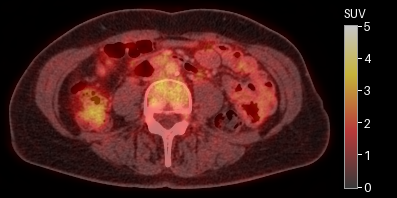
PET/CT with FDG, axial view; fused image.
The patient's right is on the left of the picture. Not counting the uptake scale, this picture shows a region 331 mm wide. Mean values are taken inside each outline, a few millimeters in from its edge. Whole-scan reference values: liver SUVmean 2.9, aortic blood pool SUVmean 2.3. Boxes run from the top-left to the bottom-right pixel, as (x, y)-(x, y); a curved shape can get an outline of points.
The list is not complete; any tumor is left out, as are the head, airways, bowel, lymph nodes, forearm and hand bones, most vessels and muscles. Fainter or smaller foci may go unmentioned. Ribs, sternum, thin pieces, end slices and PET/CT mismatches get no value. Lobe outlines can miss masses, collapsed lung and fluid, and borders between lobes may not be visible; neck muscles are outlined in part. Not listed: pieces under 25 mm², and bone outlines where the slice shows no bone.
The slice passes through the abdomen.
Outlined structures:
Aorta: (165, 62)-(179, 74)
IVC: (152, 70)-(161, 77)
Left paraspinal muscles: (175, 133)-(237, 175); mean SUV 0.9
Right paraspinal muscles: (95, 133)-(161, 172); mean SUV 0.8
Left psoas muscle: (194, 79)-(221, 118); mean SUV 1.1
Right psoas muscle: (114, 79)-(141, 117); mean SUV 1.0
Vertebra: (145, 79)-(191, 166); mean SUV 2.5